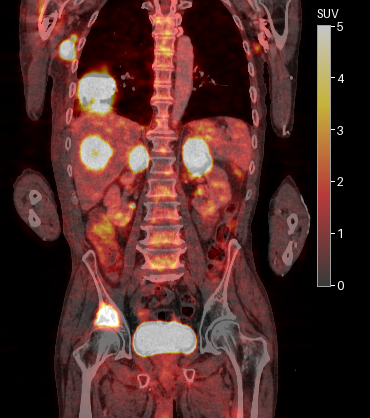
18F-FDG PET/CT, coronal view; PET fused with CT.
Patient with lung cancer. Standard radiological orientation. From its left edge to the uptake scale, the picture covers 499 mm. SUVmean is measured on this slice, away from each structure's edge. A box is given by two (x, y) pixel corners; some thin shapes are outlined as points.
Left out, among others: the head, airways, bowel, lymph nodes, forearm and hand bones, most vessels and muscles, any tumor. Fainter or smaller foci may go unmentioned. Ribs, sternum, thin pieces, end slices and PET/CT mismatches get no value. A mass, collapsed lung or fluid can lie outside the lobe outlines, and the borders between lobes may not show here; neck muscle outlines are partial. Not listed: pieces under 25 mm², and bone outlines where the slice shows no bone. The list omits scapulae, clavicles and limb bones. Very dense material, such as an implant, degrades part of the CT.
The plane lies in the middle of the trunk.
| Structure | Location | Uptake |
|---|---|---|
| right adrenal gland | (133, 141)-(142, 149) | - |
| left kidney | (191, 165)-(229, 214) | SUVmean 1.7 |
| right kidney | (104, 185)-(132, 225) and (121, 173)-(134, 184) | SUVmean 2.0 |
| liver | (71, 106)-(140, 209) | SUVmean 1.4 |
| left lower lobe | (183, 47)-(251, 124) | SUVmean 0.3 |
| right lower lobe | (77, 38)-(153, 125) and (74, 98)-(91, 110) | SUVmean 0.6 |
| right middle lobe | (77, 79)-(80, 82) | - |
| left upper lobe | (182, 0)-(246, 70) | SUVmean 0.3 |
| right upper lobe | (77, 0)-(151, 68) | SUVmean 0.4 |
| spleen | (202, 116)-(250, 170) | SUVmean 1.5 |
| stomach | (190, 120)-(213, 129) | SUVmean 2.1 |
| aorta | (171, 34)-(193, 125) | SUVmean 1.2 |
| left iliac or femoral vein | (183, 269)-(196, 292) | - |
| right iliac or femoral vein | (127, 265)-(142, 296) | SUVmean 0.7 |
| left gluteus medius | (235, 253)-(267, 329) | SUVmean 0.7 |
| right gluteus medius | (61, 267)-(85, 344) | SUVmean 0.4 |
| left gluteus minimus | outline (230, 277) (234, 278) (234, 288) (238, 303) (252, 325) (253, 332) (249, 332) (244, 328) (244, 325) (235, 316) (230, 307) (227, 296) | SUVmean 0.5 |
| right gluteus minimus | (75, 276)-(97, 338) | SUVmean 0.3 |
| left iliopsoas | outline (183, 200) (203, 255) (204, 277) (218, 277) (225, 267) (224, 274) (217, 287) (206, 298) (193, 277) (186, 257) (185, 235) (183, 234) (183, 222) (185, 220) (180, 212) (180, 203) | SUVmean 0.7 |
| right iliopsoas | outline (139, 203) (142, 213) (139, 220) (139, 236) (135, 241) (135, 260) (128, 286) (121, 301) (121, 307) (118, 307) (106, 291) (101, 278) (112, 288) (120, 285) (124, 250) (127, 246) (127, 240) (129, 239) | SUVmean 0.6 |
| left hip bone | outline (233, 238) (240, 247) (229, 270) (226, 285) (226, 302) (229, 311) (234, 315) (235, 322) (221, 324) (214, 328) (211, 333) (210, 331) (207, 333) (208, 341) (211, 344) (212, 342) (217, 348) (215, 353) (210, 351) (200, 352) (199, 329) (204, 306) (225, 274) (229, 257) (229, 243) (230, 239) and (182, 368)-(193, 381) | SUVmean 0.3 |
| right hip bone | outline (87, 250) (92, 250) (95, 256) (97, 277) (107, 296) (121, 312) (128, 327) (130, 358) (119, 356) (118, 354) (122, 350) (121, 339) (119, 343) (115, 335) (109, 330) (96, 328) (94, 324) (99, 309) (99, 300) (96, 284) (82, 261) (82, 256) and (138, 374)-(149, 386) | SUVmean 0.6 outside the focus |
| sacrum | (146, 274)-(178, 281) | - |
| vertebrae (parts of 14 levels) | (153, 0)-(176, 18) and (153, 19)-(176, 35) and (155, 36)-(174, 50) and (153, 53)-(172, 67) and (155, 68)-(171, 82) and (152, 84)-(170, 98) and (153, 101)-(170, 115) and (148, 119)-(171, 132) and (148, 136)-(174, 151) and (151, 156)-(174, 172) and (146, 178)-(175, 195) and (143, 201)-(180, 219) and (141, 224)-(182, 244) and (136, 245)-(184, 267) | SUVmean 1.7 |
| right ribs | (142, 1)-(152, 8) and (87, 11)-(96, 26) and (149, 14)-(154, 25) and (77, 38)-(84, 50) and (71, 60)-(76, 72) and (68, 83)-(75, 97) and (65, 109)-(71, 124) and (65, 138)-(69, 149) and (68, 165)-(71, 175) and (71, 193)-(75, 202) | - |
| left ribs | (222, 0)-(229, 5) and (179, 1)-(190, 7) and (175, 13)-(181, 25) and (233, 16)-(242, 29) and (178, 26)-(182, 34) and (243, 41)-(248, 53) and (247, 63)-(253, 76) and (249, 87)-(255, 102) and (252, 110)-(258, 125) and (252, 135)-(256, 147) and (249, 161)-(253, 174) and (244, 190)-(250, 199) | - |
On PET there is increased uptake at (130, 203)-(134, 207), in or next to the right kidney (peak above SUV 5, the top of the scale).
Focal uptake in the chest, right of the midline, at (58, 34)-(76, 60): peak above SUV 5, the top of the scale. An area of increased uptake lies in the chest, right of the midline, next to the right lower lobe and the liver, covering (76, 66)-(115, 112); peak above SUV 5, the top of the scale. There is a focus of increased uptake in the right hip bone (peak above SUV 5, the top of the scale), at (96, 305)-(117, 324). There is a focus of increased uptake in the chest, near the midline, next to the spine and a right rib (peak SUV 3.3 in this picture), at (155, 19)-(159, 20). There is a focus of increased uptake at the level of the chest, 20 cm right of the midline (peak SUV 3.1 in this picture), at (38, 0)-(42, 12). There is a focus of increased uptake in the chest, left of the midline (peak SUV 3.1 in this picture), at (255, 46)-(259, 50). At the edge of a vertebra, degenerative change or muscle can take up FDG; infection, inflammation or a tumor can look the same.
Further areas of uptake in the abdomen or pelvis: (133, 321)-(195, 355), (183, 138)-(211, 175), (80, 136)-(111, 168) and (129, 146)-(147, 172); highest among them: peak above SUV 5, the top of the scale.